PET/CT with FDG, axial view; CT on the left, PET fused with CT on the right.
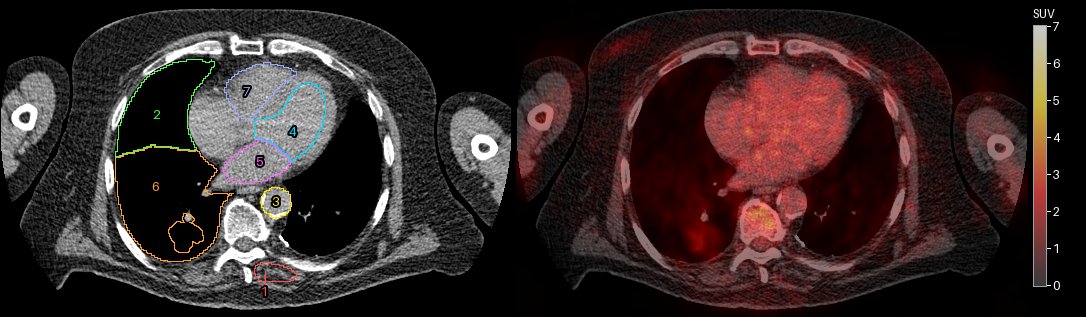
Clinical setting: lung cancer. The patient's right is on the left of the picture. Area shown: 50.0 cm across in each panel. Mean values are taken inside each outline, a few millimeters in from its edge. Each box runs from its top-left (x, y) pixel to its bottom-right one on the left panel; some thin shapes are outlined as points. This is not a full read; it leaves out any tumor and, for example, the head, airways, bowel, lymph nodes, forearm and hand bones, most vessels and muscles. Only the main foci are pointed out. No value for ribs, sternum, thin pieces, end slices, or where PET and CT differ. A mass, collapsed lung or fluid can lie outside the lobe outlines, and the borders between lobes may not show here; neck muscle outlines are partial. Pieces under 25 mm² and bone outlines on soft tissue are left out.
Thoracic level.
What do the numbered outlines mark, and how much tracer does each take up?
1: left paraspinal muscles, mean SUV 0.5
2: middle lobe of the right lung, mean SUV 0.4
3: aorta, mean SUV 1.7
4: left ventricle, mean SUV 2.2
5: left atrium, mean SUV 2.0
6: lower lobe of the right lung, mean SUV 0.8
7: right ventricle, mean SUV 1.9
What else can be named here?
Lower lobe of the left lung: (281, 145) to (380, 255); mean SUV 0.5
Upper lobe of the left lung: (318, 102) to (379, 160); mean SUV 0.4
Heart muscle: outline (300, 73) (316, 73) (330, 82) (336, 99) (336, 120) (322, 152) (310, 163) (294, 166) (291, 162) (314, 144) (323, 127) (326, 116) (323, 91) (316, 83) (304, 81) (291, 91) (279, 112) (265, 118) (255, 118) (255, 114) (281, 85); mean SUV 1.8
Right atrium: (188, 91) to (239, 156); mean SUV 1.7
Right paraspinal muscles: (191, 264) to (240, 284); mean SUV 0.7
Left humerus: (471, 134) to (497, 159); mean SUV 0.8
Right humerus: (12, 104) to (37, 130); mean SUV 1.3
Sternum: (230, 37) to (263, 54)
Vertebrae (parts of two levels): (224, 199) to (265, 244) and (214, 247) to (265, 270) and (243, 267) to (251, 281); mean SUV 2.5
Right ribs: (143, 57) to (168, 75) and (112, 97) to (125, 129) and (106, 159) to (113, 192) and outline (118, 224) (130, 236) (133, 243) (145, 256) (146, 261) (156, 269) (152, 269) (135, 257) (135, 254) (127, 247) (126, 242) (121, 237)
Left ribs: (318, 52) to (353, 78) and (368, 91) to (380, 120) and (385, 137) to (393, 166) and (372, 191) to (387, 227) and (283, 258) to (334, 269)